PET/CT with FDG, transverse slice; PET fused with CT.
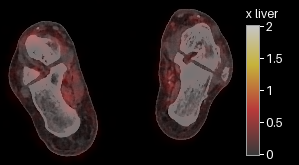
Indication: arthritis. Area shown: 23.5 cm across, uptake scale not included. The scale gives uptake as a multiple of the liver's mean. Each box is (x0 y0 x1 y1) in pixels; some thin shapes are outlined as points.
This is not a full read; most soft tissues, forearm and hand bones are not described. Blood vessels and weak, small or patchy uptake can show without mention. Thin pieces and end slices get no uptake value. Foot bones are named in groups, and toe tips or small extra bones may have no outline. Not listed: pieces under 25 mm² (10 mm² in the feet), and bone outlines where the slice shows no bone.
Ankle or foot level.
[{"structure": "left fibula", "location": "(224 66 227 79)"}, {"structure": "left tarsal bones", "location": "(169 21 221 125)", "uptake": "about 0.1 x liver"}, {"structure": "right tarsal bones", "location": "(23 35 78 136)", "uptake": "about 0.1 x liver"}]